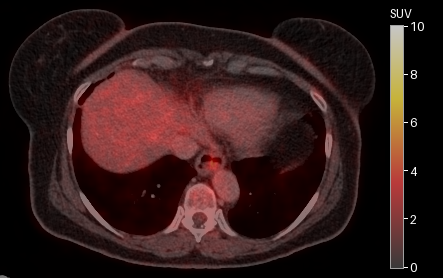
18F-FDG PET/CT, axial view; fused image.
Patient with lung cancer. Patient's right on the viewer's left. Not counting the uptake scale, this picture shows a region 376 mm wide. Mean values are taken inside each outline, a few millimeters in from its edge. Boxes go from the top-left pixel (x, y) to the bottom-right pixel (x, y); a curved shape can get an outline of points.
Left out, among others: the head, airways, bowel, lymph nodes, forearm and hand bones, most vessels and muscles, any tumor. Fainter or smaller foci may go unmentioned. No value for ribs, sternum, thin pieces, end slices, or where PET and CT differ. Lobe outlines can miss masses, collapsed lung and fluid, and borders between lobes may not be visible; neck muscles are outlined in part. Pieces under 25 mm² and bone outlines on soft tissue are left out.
Level of the lung bases and upper abdomen.
Liver, (81, 69) to (186, 171), SUVmean 2.5. Left lower lobe, (229, 114) to (323, 237), SUVmean 0.6, well below the liver. Right lower lobe, (74, 109) to (194, 234), SUVmean 0.7, well below the liver. Right middle lobe at (80, 86) to (93, 102). The myocardium is at (229, 100) to (277, 156), SUVmean 1.5, below the liver. Right atrium at (187, 118) to (203, 137). The right ventricle is at (197, 86) to (270, 131), SUVmean 1.6, below the liver. Aorta, (212, 171) to (239, 202), SUVmean 1.9, below the liver. Inferior vena cava, (171, 135) to (197, 159), SUVmean 2.0, below the liver. Left deep back muscles (203, 232) to (246, 254): SUVmean 1.1. Right deep back muscles, (151, 231) to (193, 251), SUVmean 1.0. The vertebrae (parts of two levels) are at (182, 183) to (215, 225) and (184, 225) to (214, 241), SUVmean 2.2. Right ribs: (74, 83) to (89, 100) and (67, 127) to (73, 153) and (81, 194) to (122, 236) and (165, 207) to (183, 232). Left ribs: (311, 92) to (325, 111) and (324, 134) to (331, 157) and (274, 194) to (317, 239) and (216, 210) to (235, 235).